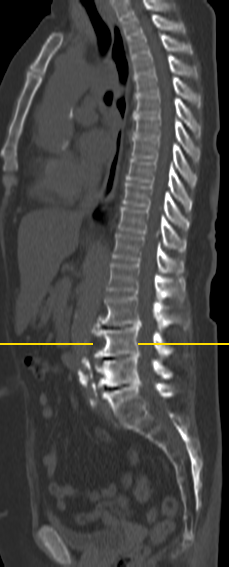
The yellow line on this side view shows where the following axial slice lies.
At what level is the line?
The line crosses the L3 vertebral body.
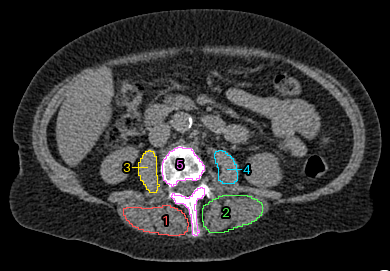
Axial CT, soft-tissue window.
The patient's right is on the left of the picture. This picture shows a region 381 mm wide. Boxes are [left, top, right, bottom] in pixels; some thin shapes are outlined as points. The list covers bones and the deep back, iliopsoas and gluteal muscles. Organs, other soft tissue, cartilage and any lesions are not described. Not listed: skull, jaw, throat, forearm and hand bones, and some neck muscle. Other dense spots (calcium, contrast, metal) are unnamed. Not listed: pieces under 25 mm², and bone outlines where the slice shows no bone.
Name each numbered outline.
1: right deep back muscles
2: left deep back muscles
3: right psoas
4: left psoas
5: L3 vertebra
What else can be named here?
Part of L4: [202, 185, 213, 197]